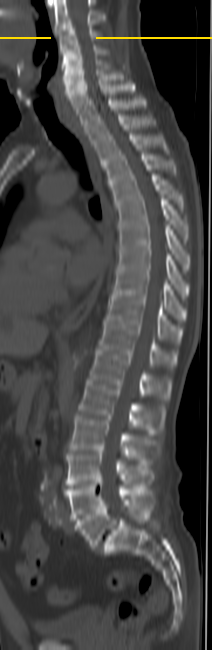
Sagittal CT along the spine; the yellow line, broken over the vertebra, marks the level of the next picture.
The line crosses the C3 vertebral body.
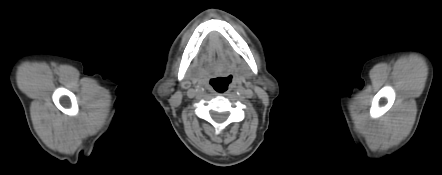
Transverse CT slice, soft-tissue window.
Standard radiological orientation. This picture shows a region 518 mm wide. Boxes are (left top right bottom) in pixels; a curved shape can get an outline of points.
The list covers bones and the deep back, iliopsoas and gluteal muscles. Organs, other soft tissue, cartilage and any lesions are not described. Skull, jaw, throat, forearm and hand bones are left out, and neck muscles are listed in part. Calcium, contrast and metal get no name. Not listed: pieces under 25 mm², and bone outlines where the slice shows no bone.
[{"structure": "C3 vertebra", "location": "(195 96 244 133)"}, {"structure": "left humerus", "location": "(371 87 394 116)"}, {"structure": "right humerus", "location": "(53 88 77 114)"}]